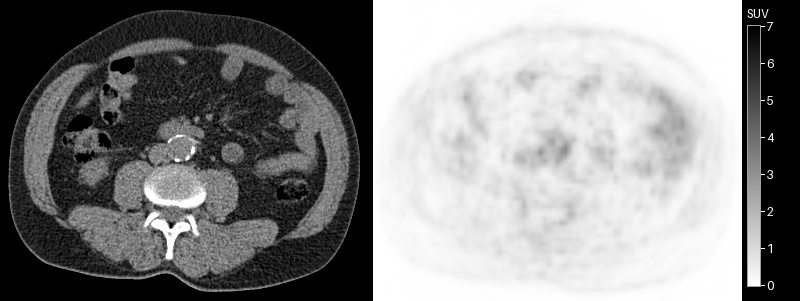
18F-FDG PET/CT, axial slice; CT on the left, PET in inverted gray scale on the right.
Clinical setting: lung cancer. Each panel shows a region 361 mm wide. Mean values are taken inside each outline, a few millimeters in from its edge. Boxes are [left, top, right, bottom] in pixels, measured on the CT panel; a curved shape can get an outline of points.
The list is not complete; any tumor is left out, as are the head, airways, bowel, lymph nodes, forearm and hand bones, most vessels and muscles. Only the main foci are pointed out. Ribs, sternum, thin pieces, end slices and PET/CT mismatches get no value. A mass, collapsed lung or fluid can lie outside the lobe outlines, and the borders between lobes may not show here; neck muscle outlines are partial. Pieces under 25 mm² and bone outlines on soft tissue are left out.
Abdominal level.
[{"structure": "right kidney", "location": "[82, 159, 107, 184]"}, {"structure": "liver", "location": "[78, 93, 92, 105]"}, {"structure": "aorta", "location": "[167, 136, 195, 161]", "uptake": "SUVmean 2.0"}, {"structure": "inferior vena cava", "location": "[149, 143, 168, 162]", "uptake": "SUVmean 1.6"}, {"structure": "left deep back muscles", "location": "[178, 228, 246, 273]", "uptake": "SUVmean 0.6"}, {"structure": "right deep back muscles", "location": "[90, 223, 161, 267]", "uptake": "SUVmean 0.6"}, {"structure": "left psoas", "location": "[207, 171, 237, 218]", "uptake": "SUVmean 0.7"}, {"structure": "right psoas", "location": "[115, 162, 148, 207]", "uptake": "SUVmean 0.7"}, {"structure": "vertebrae (parts of two levels)", "location": "outline 145,188 151,189 156,199 172,200 173,202 192,200 201,191 204,196 203,201 191,207 162,204 152,201 145,195 and [144, 213, 157, 225] and [187, 216, 198, 235] and outline 156,219 163,220 170,230 176,223 184,222 189,225 188,230 182,230 175,236 171,258 167,258 167,239 164,233 152,225"}]